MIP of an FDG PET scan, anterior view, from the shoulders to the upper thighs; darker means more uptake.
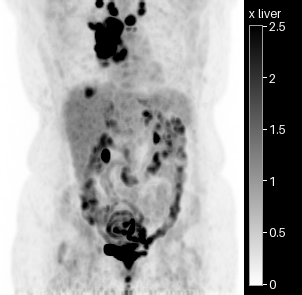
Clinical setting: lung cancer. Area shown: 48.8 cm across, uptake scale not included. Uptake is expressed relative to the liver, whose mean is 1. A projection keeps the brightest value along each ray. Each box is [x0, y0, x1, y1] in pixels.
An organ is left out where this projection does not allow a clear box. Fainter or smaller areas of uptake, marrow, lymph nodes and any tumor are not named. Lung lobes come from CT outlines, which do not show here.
Liver, [62, 84, 173, 185], projected value about 1.1 x the liver's mean. The spleen is at [144, 88, 190, 133], projected value about 0.9 x the liver's mean. Left kidney [139, 102, 180, 163]: peak above 2.5 times the liver's mean, the top of the scale. Right kidney [83, 127, 111, 175]: peak above 2.5 times the liver's mean, the top of the scale. Urinary bladder, [102, 242, 147, 270], peak above 2.5 times the liver's mean, the top of the scale.
An area of increased uptake lies in the chest, covering [86, 0, 136, 68]; peak above 2.5 times the liver's mean, the top of the scale. There is a focus of increased uptake in the lower neck or upper chest, left of the midline (peak above 2.5 times the liver's mean, the top of the scale), at [136, 0, 145, 15]. A focus of increased uptake lies in the lower chest or upper abdomen, right of the midline, at [83, 87, 96, 98]; peak above 2.5 times the liver's mean, the top of the scale.
Further increased uptake at [135, 227, 156, 250], [147, 152, 160, 173], [105, 222, 117, 238] and [112, 227, 126, 235] (brightest of these: peak above 2.5 times the liver's mean, the top of the scale) lies outside the named organs, though on this projection it may overlap them. There is also increased uptake at [121, 217, 139, 248] and [97, 137, 111, 150] on this projection (brightest of these: peak above 2.5 times the liver's mean, the top of the scale).